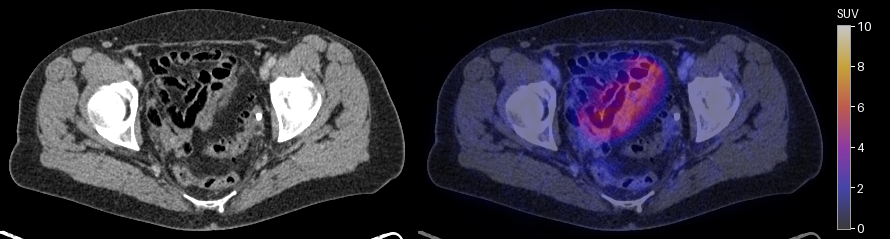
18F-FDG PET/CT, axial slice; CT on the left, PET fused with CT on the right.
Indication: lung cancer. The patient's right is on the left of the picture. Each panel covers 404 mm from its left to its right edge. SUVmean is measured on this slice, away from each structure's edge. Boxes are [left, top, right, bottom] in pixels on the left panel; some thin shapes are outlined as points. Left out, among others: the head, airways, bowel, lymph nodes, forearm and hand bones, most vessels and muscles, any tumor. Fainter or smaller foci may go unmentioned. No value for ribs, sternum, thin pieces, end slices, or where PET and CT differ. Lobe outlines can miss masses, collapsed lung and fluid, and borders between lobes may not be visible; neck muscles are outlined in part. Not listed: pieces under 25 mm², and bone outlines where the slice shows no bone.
The slice passes through the pelvis.
Urinary bladder at [220, 85, 232, 105]. The left external iliac or femoral artery is at [267, 56, 276, 65]. Right external iliac or femoral artery: [124, 59, 133, 68]. Left external iliac or femoral vein: [260, 62, 270, 78]. The right external iliac or femoral vein is at [132, 66, 142, 78]. Left gluteus maximus, outline 361,130 365,130 367,135 367,152 356,165 304,178 254,205 237,205 238,196 266,170 306,147, SUVmean 0.6. Right gluteus maximus, [46, 147, 183, 209], SUVmean 0.6. The left gluteus medius is at [324, 69, 365, 138], SUVmean 0.7. The right gluteus medius is at [37, 86, 77, 149], SUVmean 0.8. Left gluteus minimus [311, 67, 339, 131]: SUVmean 0.8. The right gluteus minimus is at outline 69,99 73,102 77,114 100,136 99,140 84,134 67,118 66,107. The left iliopsoas is at [274, 42, 317, 75], SUVmean 0.8. Right iliopsoas, [84, 53, 128, 80], SUVmean 0.8. The left ilium and acetabulum are at [271, 78, 320, 141], SUVmean 0.9. The right ilium and acetabulum are at [98, 81, 139, 149], SUVmean 1.1. Coccyx or lowest sacrum at [187, 192, 234, 209]. Left femur at [289, 87, 312, 111]. The right femur is at [87, 89, 125, 127], SUVmean 0.8.
On PET there is increased uptake at [196, 62, 242, 124], in or next to the urinary bladder (peak SUV 5.8 in this picture).
Further areas of uptake in the abdomen or pelvis: [176, 108, 194, 120] and [176, 125, 191, 133]; brightest of these: peak SUV 5.7 in this picture.